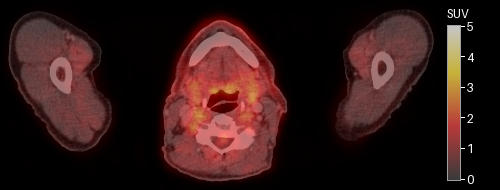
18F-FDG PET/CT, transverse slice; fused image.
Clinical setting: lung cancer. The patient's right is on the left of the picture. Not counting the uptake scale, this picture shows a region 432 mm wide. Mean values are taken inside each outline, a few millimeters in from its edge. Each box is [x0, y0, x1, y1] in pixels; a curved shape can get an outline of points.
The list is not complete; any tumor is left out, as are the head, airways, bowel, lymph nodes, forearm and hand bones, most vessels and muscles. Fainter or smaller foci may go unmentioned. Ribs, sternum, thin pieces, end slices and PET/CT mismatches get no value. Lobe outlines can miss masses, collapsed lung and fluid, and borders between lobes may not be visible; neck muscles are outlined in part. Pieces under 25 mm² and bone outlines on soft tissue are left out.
Level of the middle cervical spine.
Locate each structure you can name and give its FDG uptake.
Structures:
- Left humerus: [372, 50, 393, 88]; SUVmean about 0.6
- Right humerus: [50, 56, 71, 92]; SUVmean about 0.8
- Cervical vertebrae (parts of two levels): [214, 115, 230, 122] and [197, 121, 253, 152]
There is a focus of increased uptake at the level of the middle of the neck, near the midline, in front of the spine (peak SUV 2.8 in this picture), at [225, 86, 234, 92].